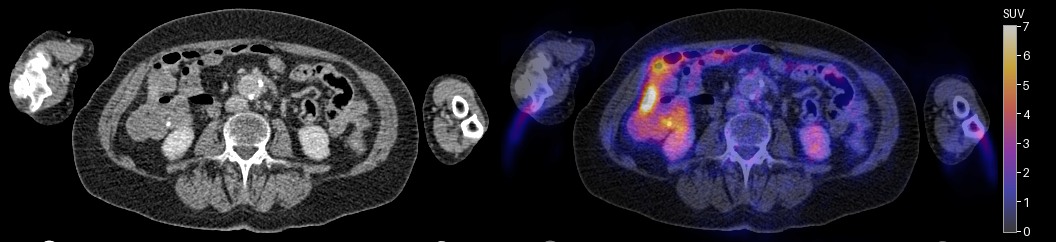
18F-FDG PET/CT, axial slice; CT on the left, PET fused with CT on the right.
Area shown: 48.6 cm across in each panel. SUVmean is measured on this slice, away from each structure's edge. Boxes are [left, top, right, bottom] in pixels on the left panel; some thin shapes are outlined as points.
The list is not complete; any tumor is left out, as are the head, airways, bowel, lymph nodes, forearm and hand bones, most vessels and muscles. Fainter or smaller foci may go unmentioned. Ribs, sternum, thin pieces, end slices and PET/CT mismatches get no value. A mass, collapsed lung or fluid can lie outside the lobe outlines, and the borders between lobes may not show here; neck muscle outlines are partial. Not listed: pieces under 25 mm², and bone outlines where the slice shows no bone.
Abdominal level.
On this slice:
Left kidney: [298, 126, 328, 159]; SUVmean about 2.8
Right kidney: [163, 128, 194, 159]; SUVmean about 3.2
Aorta: [240, 75, 263, 97]; SUVmean about 1.4
Inferior vena cava: [226, 95, 246, 111]; SUVmean about 1.4
Left deep back muscles: [250, 168, 306, 208]; SUVmean about 0.6
Right deep back muscles: [180, 165, 240, 208]; SUVmean about 0.4
Left psoas: [272, 120, 291, 154]; SUVmean about 0.6
Right psoas: [195, 122, 219, 153]; SUVmean about 0.6
Right humerus: [23, 58, 50, 110]; SUVmean about 0.9
Vertebra: [215, 112, 277, 185]; SUVmean about 1.1
On PET there is increased uptake at [158, 109, 185, 138], in or next to the right kidney (peak SUV 5.7 in this picture).
There is increased uptake outside the named organs at [137, 58, 168, 118] (peak over SUV 7, where the scale ends).